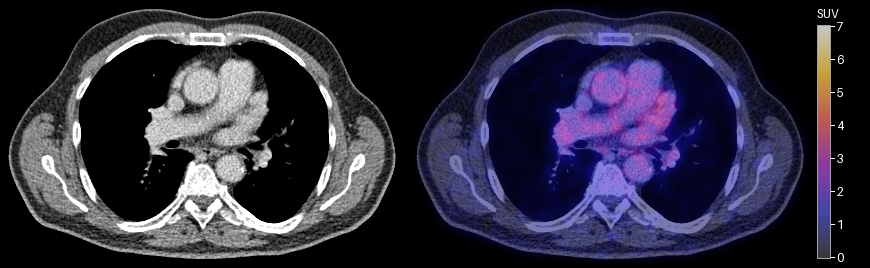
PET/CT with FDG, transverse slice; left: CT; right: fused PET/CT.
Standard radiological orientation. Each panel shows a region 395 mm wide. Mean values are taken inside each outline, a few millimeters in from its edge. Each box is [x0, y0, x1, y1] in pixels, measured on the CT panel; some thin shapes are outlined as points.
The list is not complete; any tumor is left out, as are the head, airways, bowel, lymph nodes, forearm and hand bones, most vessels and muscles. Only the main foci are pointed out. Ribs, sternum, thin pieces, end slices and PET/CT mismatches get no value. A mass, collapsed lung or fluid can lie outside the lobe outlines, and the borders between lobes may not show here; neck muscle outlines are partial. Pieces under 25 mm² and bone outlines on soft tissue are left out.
The slice passes through the chest.
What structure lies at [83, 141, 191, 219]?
Right lower lobe, SUVmean 0.6.
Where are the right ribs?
At [106, 38, 138, 62] and [77, 78, 90, 99] and [74, 123, 79, 148] and [80, 169, 94, 200] and outline 179,191 183,193 183,201 159,227 132,231 118,225 139,223 155,217 177,198.
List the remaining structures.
Vertebrae (parts of two levels): [183, 164, 221, 196] and [185, 200, 198, 208] and [209, 200, 221, 208] and [189, 209, 216, 227] and [222, 211, 239, 223] and [169, 214, 179, 222]; SUVmean 1.6
Left lower lobe: [234, 141, 327, 222]; SUVmean 0.5
Right upper lobe: [80, 40, 199, 151]; SUVmean 0.4
Sternum: [189, 33, 225, 45]
Left deep back muscles: [208, 218, 245, 242]; SUVmean 0.7
Right deep back muscles: [162, 218, 196, 240]; SUVmean 0.7
Left scapula: outline 360,154 363,156 364,162 361,167 352,172 346,190 322,209 321,206 324,203 345,188 350,167 354,159
Left upper lobe: [234, 43, 327, 150]; SUVmean 0.5
Right scapula: outline 46,155 51,157 54,170 64,182 69,195 81,203 86,210 73,202 66,195 59,179 44,168 42,158
Aorta: [183, 69, 218, 103] and [215, 155, 244, 182]; SUVmean 2.1
Pulmonary artery: outline 228,63 250,67 250,91 244,105 194,133 154,142 151,129 155,123 172,118 202,117 217,102 220,71 and [263, 154, 270, 162]; SUVmean 2.2
Left ribs: [276, 43, 304, 66] and [320, 86, 330, 106] and [329, 126, 335, 148] and [317, 166, 330, 194] and outline 225,188 240,206 265,223 282,223 297,215 301,217 290,230 281,233 251,227 222,199